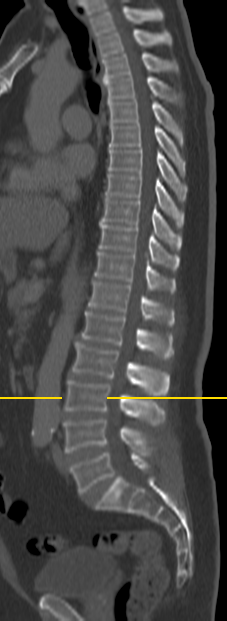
Sagittal CT along the spine; the yellow line, broken over the vertebra, marks the level of the next picture.
Level: L3.
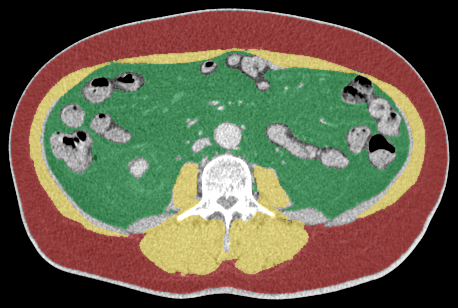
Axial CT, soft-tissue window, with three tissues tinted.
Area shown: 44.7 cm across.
Body composition at L3:
Green: visceral fat, 316 cm²
Red: subcutaneous fat, 327 cm²
Yellow: skeletal muscle, 156 cm²